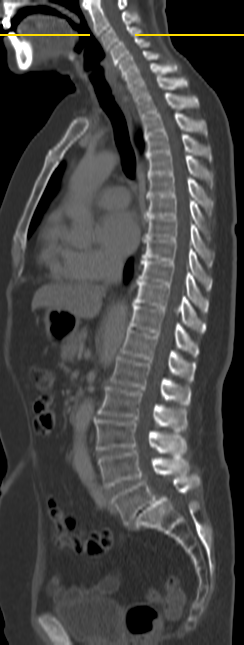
The yellow line on this side view shows where the following axial slice lies.
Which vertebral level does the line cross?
The line crosses the C3 vertebral body.
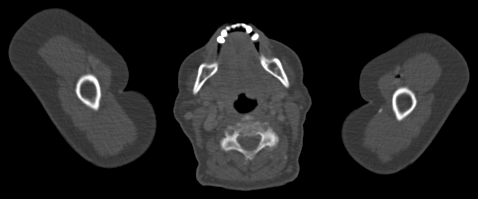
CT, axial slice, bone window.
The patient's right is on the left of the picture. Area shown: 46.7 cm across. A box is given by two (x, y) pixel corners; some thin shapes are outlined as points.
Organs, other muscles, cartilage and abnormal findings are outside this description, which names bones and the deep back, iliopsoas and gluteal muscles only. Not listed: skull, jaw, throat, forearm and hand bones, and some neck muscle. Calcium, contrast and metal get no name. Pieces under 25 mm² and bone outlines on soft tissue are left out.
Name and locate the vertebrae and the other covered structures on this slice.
Labeled structures:
Part of C2: (243, 115)-(251, 119)
C3 vertebra: (222, 122)-(278, 161)
Left humerus: (392, 85)-(416, 121)
Right humerus: (75, 71)-(101, 110)